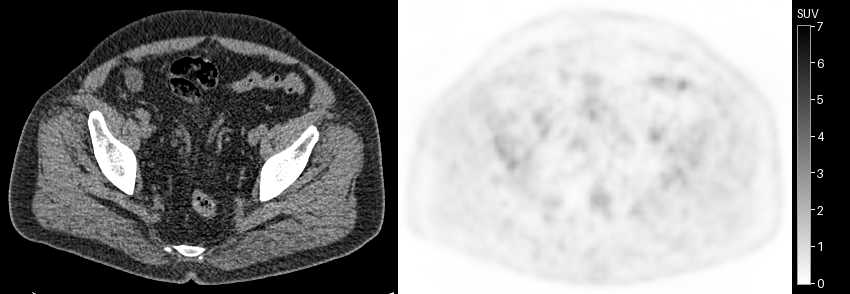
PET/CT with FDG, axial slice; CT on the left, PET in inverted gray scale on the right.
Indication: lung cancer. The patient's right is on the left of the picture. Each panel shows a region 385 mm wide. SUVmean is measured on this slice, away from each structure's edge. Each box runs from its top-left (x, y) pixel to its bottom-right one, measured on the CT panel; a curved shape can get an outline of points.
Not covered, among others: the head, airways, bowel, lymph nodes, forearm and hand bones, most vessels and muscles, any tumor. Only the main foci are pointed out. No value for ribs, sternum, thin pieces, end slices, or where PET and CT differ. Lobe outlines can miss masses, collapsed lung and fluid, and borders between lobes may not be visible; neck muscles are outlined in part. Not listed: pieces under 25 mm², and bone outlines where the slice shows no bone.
The slice passes through the pelvis.
Left external iliac artery: (259, 124) to (267, 132). Right external iliac artery: (134, 109) to (149, 118). Left external iliac vein at (248, 129) to (261, 145). The right external iliac vein is at (139, 119) to (152, 137). The left gluteus maximus is at (219, 207) to (352, 268), SUVmean 0.6. The right gluteus maximus is at (36, 182) to (161, 263), SUVmean 0.6. Left gluteus medius, (283, 133) to (358, 214), SUVmean 0.8. The right gluteus medius is at (40, 122) to (104, 194), SUVmean 0.7. Left gluteus minimus, outline (330, 130) (341, 135) (326, 165) (306, 185) (293, 189) (310, 166) (320, 138), SUVmean 0.8. Right gluteus minimus outline (70, 115) (81, 122) (85, 149) (104, 178) (86, 171) (68, 145) (65, 118): SUVmean 0.7. Left iliopsoas (260, 109) to (321, 155): SUVmean 0.9. The right iliopsoas is at outline (86, 96) (99, 99) (125, 118) (133, 119) (139, 129) (135, 145) (123, 145) (98, 111) (85, 108) (80, 101), SUVmean 0.8. The left ilium is at (260, 126) to (318, 200), SUVmean 1.2. Right ilium, (88, 112) to (135, 194), SUVmean 1.4. The sacrum is at (174, 246) to (204, 255).